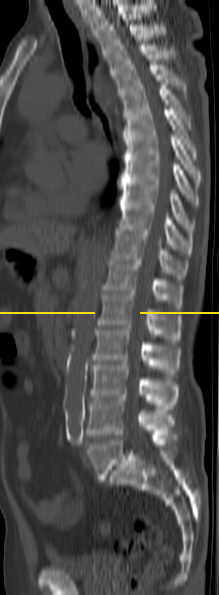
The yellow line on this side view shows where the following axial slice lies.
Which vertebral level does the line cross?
Level: L1.
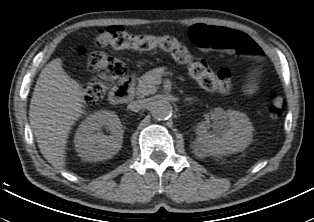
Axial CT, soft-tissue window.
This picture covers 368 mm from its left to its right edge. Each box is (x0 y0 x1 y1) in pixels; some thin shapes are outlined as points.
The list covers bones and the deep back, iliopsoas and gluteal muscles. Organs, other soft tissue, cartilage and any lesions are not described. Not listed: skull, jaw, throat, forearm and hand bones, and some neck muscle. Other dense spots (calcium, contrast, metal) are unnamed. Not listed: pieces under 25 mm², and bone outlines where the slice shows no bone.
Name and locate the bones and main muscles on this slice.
The L1 vertebra is at (131 125 188 177). Left rib 10: (285 115 291 130). Left rib 11: (253 162 266 172). Right rib 9 at (20 89 26 97). Right rib 10: (25 126 31 142). Right rib 11: (62 173 76 180). The left paraspinal muscles are at (166 168 224 200). Right paraspinal muscles: (93 173 156 200). Left psoas muscle: (179 138 181 148).